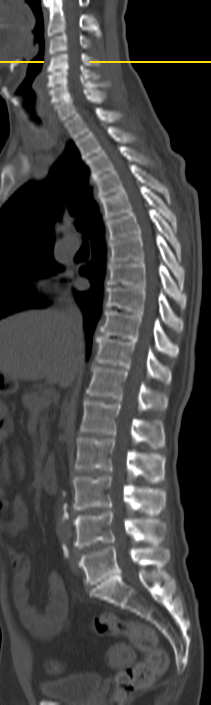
The yellow line on this side view shows where the following axial slice lies.
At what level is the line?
Level: C4.
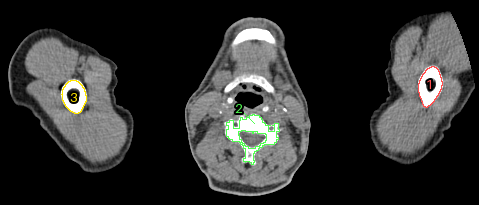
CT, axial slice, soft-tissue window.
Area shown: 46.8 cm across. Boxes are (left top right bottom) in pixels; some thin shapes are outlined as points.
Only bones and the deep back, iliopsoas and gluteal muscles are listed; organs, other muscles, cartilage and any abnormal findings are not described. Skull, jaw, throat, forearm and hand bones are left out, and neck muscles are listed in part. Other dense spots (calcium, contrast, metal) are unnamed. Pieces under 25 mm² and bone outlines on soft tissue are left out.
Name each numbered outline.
1: left humerus
2: C4
3: right humerus